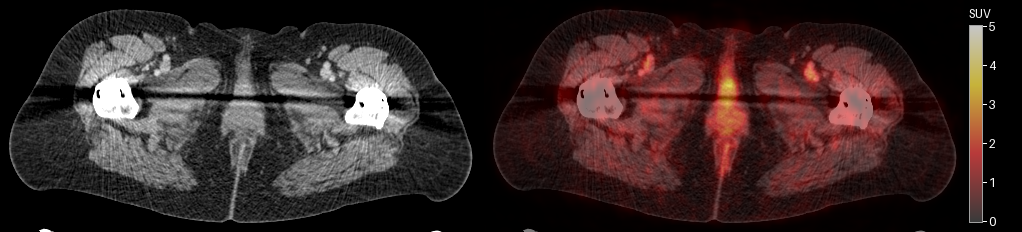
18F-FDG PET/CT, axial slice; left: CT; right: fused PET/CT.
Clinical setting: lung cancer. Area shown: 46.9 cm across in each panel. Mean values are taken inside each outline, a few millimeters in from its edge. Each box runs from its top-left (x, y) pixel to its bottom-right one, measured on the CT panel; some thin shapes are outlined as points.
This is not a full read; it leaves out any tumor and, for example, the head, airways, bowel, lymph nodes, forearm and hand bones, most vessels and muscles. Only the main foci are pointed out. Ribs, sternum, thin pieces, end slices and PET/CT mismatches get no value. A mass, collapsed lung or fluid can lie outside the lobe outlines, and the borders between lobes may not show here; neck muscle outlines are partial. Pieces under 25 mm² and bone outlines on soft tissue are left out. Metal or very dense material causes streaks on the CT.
Level of the upper thighs, below the pelvic bones.
Anatomy and uptake:
Left gluteus maximus: (279, 138) to (395, 195); mean SUV 0.7
Right gluteus maximus: (91, 129) to (190, 186); mean SUV 0.7
Left femur: (345, 87) to (388, 127); mean SUV 1.0
Right femur: (93, 77) to (137, 118); mean SUV 0.7